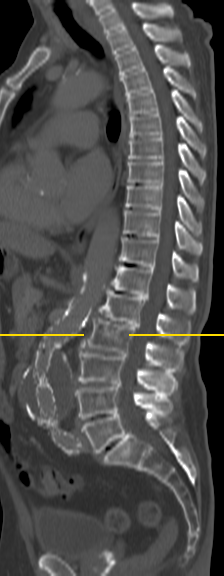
Sagittal CT along the spine; the yellow line, broken over the vertebra, marks the level of the next picture.
The slice is at L2.
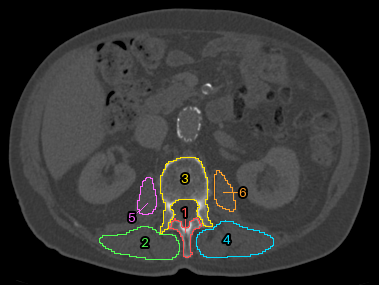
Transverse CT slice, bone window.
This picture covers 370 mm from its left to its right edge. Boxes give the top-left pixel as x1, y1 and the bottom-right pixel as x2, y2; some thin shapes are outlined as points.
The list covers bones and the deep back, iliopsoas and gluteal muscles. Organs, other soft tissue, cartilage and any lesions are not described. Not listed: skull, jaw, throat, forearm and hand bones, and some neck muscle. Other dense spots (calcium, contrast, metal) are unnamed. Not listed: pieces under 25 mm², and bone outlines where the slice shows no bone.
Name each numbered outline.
1: L1
2: right paraspinal muscles
3: L2
4: left paraspinal muscles
5: right psoas muscle
6: left psoas muscle